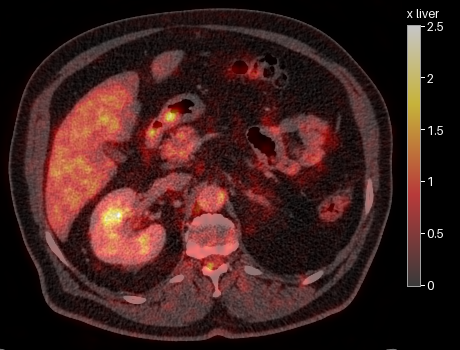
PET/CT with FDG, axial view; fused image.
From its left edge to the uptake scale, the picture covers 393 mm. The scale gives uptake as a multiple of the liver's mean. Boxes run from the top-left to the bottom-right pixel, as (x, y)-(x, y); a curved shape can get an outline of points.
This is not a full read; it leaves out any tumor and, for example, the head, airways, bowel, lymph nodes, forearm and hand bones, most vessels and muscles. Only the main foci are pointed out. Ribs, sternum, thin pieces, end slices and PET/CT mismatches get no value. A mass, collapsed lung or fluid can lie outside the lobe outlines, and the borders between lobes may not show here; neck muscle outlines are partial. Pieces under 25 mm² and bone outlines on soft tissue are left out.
Abdomen.
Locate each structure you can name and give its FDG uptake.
| Structure | Location | Uptake |
|---|---|---|
| left adrenal gland | (245, 190)-(267, 205) | - |
| gallbladder | (103, 144)-(119, 157) | - |
| right kidney | (89, 187)-(165, 265) | mean uptake 1.1 times the liver's |
| liver | (45, 72)-(139, 240) and (153, 50)-(182, 80) | here 0.9 times the whole liver's mean |
| pancreas | (162, 126)-(195, 163) | mean uptake 0.9 times the liver's |
| stomach | (157, 93)-(204, 128) | mean uptake 0.6 times the liver's |
| aorta | (197, 184)-(224, 211) | mean uptake 0.8 times the liver's |
| inferior vena cava | (163, 172)-(190, 189) | mean uptake 0.5 times the liver's |
| portal and splenic vein | (190, 139)-(199, 149) | - |
| left deep back muscles | (222, 272)-(298, 317) | mean uptake 0.3 times the liver's |
| right deep back muscles | (134, 278)-(210, 322) | mean uptake 0.3 times the liver's |
| vertebrae (parts of two levels) | (193, 213)-(233, 226) and (186, 244)-(236, 257) and (203, 264)-(225, 295) | - |
| right ribs | (45, 232)-(65, 263) and (170, 275)-(183, 282) and (123, 296)-(144, 302) | - |
| left ribs | (367, 179)-(372, 212) and (244, 266)-(261, 274) and (303, 270)-(322, 283) | - |
Increased uptake in or close to the right kidney lies at (111, 212)-(120, 218); peak above 2.5 times the liver's mean, the top of the scale.